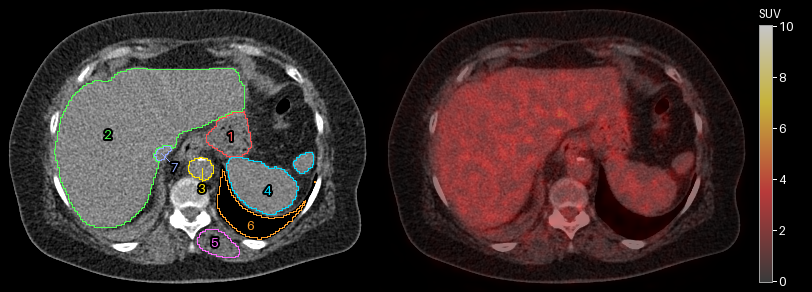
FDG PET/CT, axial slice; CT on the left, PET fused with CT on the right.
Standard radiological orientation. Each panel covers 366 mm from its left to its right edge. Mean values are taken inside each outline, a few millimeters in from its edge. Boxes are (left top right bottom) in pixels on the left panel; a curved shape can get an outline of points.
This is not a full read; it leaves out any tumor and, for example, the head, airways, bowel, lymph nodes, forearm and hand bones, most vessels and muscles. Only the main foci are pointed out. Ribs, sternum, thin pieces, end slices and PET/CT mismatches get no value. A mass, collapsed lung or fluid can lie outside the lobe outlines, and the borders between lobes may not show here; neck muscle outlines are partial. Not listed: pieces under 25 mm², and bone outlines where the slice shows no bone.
Level of the lung bases and upper abdomen.
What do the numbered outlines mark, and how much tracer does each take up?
1: stomach, SUVmean 2.5
2: liver, SUVmean 2.5
3: aorta, SUVmean 2.1
4: spleen, SUVmean 2.1
5: left deep back muscles, SUVmean 0.9
6: left lower lobe, SUVmean 0.6
7: inferior vena cava
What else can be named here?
Right deep back muscles: (139 229 187 261); SUVmean 1.0
Vertebrae (parts of two levels): (170 211 183 219) and (198 213 208 218) and (170 219 209 238)
Right ribs: (79 68 88 80) and (51 112 58 133) and (54 177 68 205) and (114 243 138 250)
Left ribs: (288 69 302 82) and (316 114 322 133) and (302 178 319 214) and (243 240 264 248)